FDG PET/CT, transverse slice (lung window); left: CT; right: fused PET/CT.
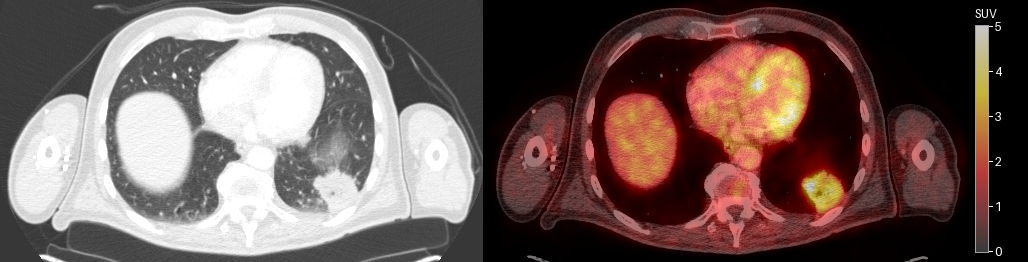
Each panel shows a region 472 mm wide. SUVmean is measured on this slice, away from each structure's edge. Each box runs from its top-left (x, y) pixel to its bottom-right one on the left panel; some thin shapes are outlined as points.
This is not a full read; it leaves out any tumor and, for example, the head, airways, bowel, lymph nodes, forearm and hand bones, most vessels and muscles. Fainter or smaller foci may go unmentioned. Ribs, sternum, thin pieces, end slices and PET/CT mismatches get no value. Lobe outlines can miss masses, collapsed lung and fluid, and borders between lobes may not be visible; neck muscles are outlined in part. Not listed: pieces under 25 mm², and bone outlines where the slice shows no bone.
Level of the lung bases and upper abdomen.
[{"structure": "liver", "location": "(117, 94) to (187, 185)", "uptake": "mean SUV 2.4"}, {"structure": "lower lobe of the left lung", "location": "(274, 98) to (375, 214)", "uptake": "mean SUV 0.6"}, {"structure": "lower lobe of the right lung", "location": "(106, 104) to (239, 223)", "uptake": "mean SUV 0.5"}, {"structure": "middle lobe of the right lung", "location": "(108, 37) to (236, 110)", "uptake": "mean SUV 0.4"}, {"structure": "upper lobe of the left lung", "location": "outline (299, 32) (312, 32) (335, 41) (364, 75) (370, 100) (346, 97) (322, 106) (325, 77) (317, 55) (305, 46) (269, 36)", "uptake": "mean SUV 0.4"}, {"structure": "heart muscle", "location": "outline (288, 46) (305, 47) (318, 57) (324, 86) (318, 108) (310, 120) (296, 133) (282, 136) (280, 131) (303, 113) (313, 93) (314, 75) (309, 61) (301, 54) (288, 54) (279, 64) (272, 85) (252, 97) (251, 92) (266, 64)", "uptake": "mean SUV 3.4"}, {"structure": "left atrium", "location": "(240, 112) to (278, 137)", "uptake": "mean SUV 2.3"}, {"structure": "right atrium", "location": "(196, 67) to (244, 133)", "uptake": "mean SUV 2.1"}, {"structure": "left ventricle", "location": "(251, 54) to (313, 130)", "uptake": "mean SUV 2.8"}, {"structure": "right ventricle", "location": "(220, 43) to (282, 96)", "uptake": "mean SUV 1.9"}, {"structure": "aorta", "location": "(246, 146) to (273, 168)", "uptake": "mean SUV 2.2"}, {"structure": "left paraspinal muscles", "location": "(256, 223) to (302, 245)", "uptake": "mean SUV 1.1"}, {"structure": "right paraspinal muscles", "location": "(202, 228) to (244, 245)", "uptake": "mean SUV 1.0"}, {"structure": "left humerus", "location": "(425, 140) to (446, 170)", "uptake": "mean SUV 0.8"}, {"structure": "right humerus", "location": "(36, 136) to (59, 167)", "uptake": "mean SUV 0.8"}, {"structure": "sternum", "location": "(220, 22) to (252, 38)"}, {"structure": "vertebrae (parts of two levels)", "location": "(231, 198) to (265, 219) and (243, 221) to (256, 247) and (220, 223) to (227, 230)"}, {"structure": "right ribs", "location": "(122, 35) to (150, 65) and (100, 98) to (107, 122) and (99, 140) to (105, 159) and (105, 175) to (115, 196) and (196, 201) to (229, 228) and (128, 211) to (162, 233)"}, {"structure": "left ribs", "location": "(340, 41) to (365, 71) and (373, 100) to (381, 120) and (376, 134) to (382, 154) and (368, 169) to (376, 190) and (266, 199) to (297, 220) and (325, 208) to (355, 225)"}]
A focus of increased uptake lies in the chest, left of the midline, next to the lower lobe of the left lung, at (317, 177) to (351, 207); peak above the display maximum of SUV 5.